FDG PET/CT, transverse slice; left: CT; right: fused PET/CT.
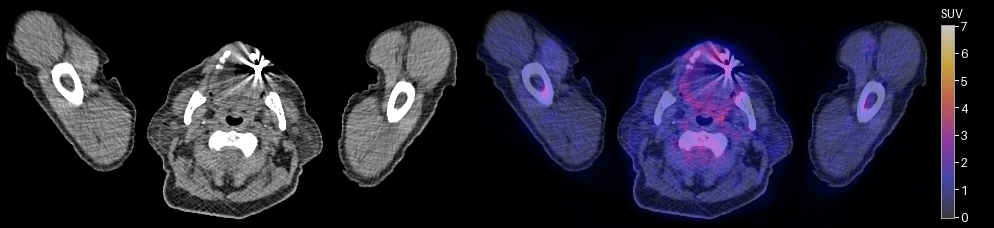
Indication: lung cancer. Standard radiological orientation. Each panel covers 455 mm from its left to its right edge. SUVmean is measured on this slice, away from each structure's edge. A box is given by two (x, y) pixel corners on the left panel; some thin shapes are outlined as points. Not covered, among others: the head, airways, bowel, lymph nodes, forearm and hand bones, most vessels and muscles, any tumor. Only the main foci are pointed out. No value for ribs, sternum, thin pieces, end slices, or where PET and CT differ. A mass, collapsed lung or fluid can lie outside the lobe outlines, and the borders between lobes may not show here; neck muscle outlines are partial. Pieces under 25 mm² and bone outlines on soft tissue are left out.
Level of the upper cervical spine.
Left humerus, (387, 82)-(413, 123), SUVmean about 1.5. The right humerus is at (53, 63)-(83, 106), SUVmean about 1.3. The cervical vertebrae (parts of two levels) are at (212, 131)-(256, 155) and (209, 138)-(213, 147), SUVmean about 2.4.